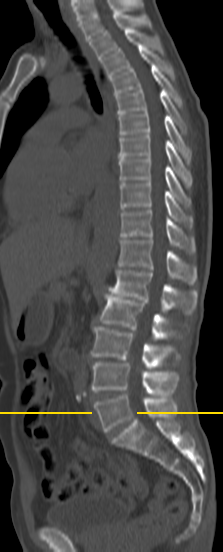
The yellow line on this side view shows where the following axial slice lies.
The line runs through the body of L5.
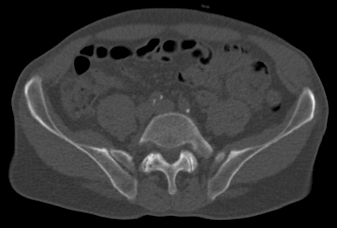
CT, axial slice, bone window.
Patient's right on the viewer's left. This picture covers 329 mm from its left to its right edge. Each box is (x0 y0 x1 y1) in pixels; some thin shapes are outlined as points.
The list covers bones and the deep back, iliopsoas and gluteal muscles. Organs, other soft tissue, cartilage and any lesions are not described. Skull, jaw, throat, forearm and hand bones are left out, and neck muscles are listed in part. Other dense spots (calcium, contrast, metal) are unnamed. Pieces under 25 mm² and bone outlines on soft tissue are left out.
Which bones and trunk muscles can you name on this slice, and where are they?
Labeled structures:
L5 vertebra: (140 113 212 156) and outline 180,153 187,157 192,170 179,170 175,174 175,192 170,193 165,173 161,170 148,172 147,167 156,154 170,165 179,159
Left ilium: outline 304,86 309,86 315,97 312,119 248,158 233,174 229,186 215,198 208,198 208,180 216,175 230,151 261,145 283,130 296,109
Right ilium: outline 34,74 41,77 45,105 58,129 77,142 106,148 121,169 136,180 135,198 122,195 87,153 50,132 31,115 23,90
Sacrum: (110 148 133 169) and (214 151 224 162)
Left deep back muscles: (179 176 204 209)
Right deep back muscles: (139 173 166 207)
Right gluteus maximus: (82 182 113 196)
Left gluteus medius: outline 304,125 310,126 309,136 287,166 258,181 236,181 237,174 254,157
Right gluteus medius: outline 22,116 29,116 51,137 95,163 107,177 106,181 70,175 50,166 40,158 26,136
Left psoas: (207 100 247 133)
Left iliacus: outline 291,105 293,109 286,125 275,135 241,147 233,145 237,140 278,122
Right psoas: (97 96 135 135)
Right iliacus: outline 54,116 70,130 93,131 101,134 106,142 93,144 80,141 60,129